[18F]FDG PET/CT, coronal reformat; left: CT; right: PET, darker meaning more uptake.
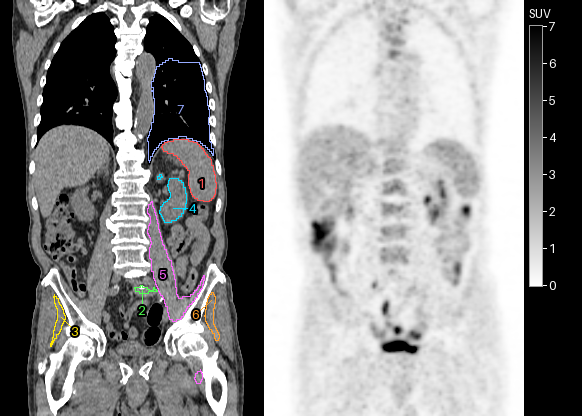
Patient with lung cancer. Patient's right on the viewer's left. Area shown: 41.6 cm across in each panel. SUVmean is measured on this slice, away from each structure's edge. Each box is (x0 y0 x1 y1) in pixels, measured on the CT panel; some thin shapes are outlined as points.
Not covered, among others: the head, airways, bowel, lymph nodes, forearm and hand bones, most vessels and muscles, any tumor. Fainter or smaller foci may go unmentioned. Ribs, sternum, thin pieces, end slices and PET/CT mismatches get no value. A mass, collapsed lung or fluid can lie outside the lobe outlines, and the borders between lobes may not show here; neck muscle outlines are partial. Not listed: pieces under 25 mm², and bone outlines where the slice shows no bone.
The plane lies in the middle of the trunk.
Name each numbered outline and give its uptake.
1: spleen, SUVmean 2.2, above the liver
2: left iliac artery
3: right gluteus minimus, SUVmean 0.9
4: left kidney, SUVmean 3.0, above the liver
5: left iliopsoas, SUVmean 0.9
6: left gluteus minimus, SUVmean 1.0
7: left lower lobe, SUVmean 0.4, well below the liver
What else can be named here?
Right adrenal gland: (97 159 108 177)
Urinary bladder: (115 341 153 357); peak above SUV 7, the top of the scale
Right kidney: (71 187 93 220); SUVmean 2.3, above the liver
Liver: (32 126 108 216); SUVmean 1.9
Right lower lobe: (37 62 116 145); SUVmean 0.4, well below the liver
Left upper lobe: (144 15 197 65); SUVmean 0.4, well below the liver
Right upper lobe: (52 13 115 66); SUVmean 0.4, well below the liver
Aorta: (134 52 154 140); SUVmean 1.4, below the liver
Right iliac artery: (108 285 119 295) and (103 311 106 314)
Left iliac vein: (142 275 153 289) and (125 277 139 286); SUVmean 1.0, below the liver
Left external iliac vein: (162 307 167 323)
Right common iliac vein: (111 272 119 282)
Right iliac vein: (103 315 108 323)
Left deep back muscles: (135 0 143 3)
Right deep back muscles: (110 0 120 3)
Left gluteus medius: (215 287 230 336); SUVmean 1.0
Right gluteus medius: (37 294 54 349); SUVmean 1.1
Right iliopsoas: outline 106,202 110,206 110,213 106,215 103,222 111,236 111,263 100,316 96,323 92,323 71,301 63,285 66,285 73,295 80,300 85,300 88,297 88,266 97,243 99,219; SUVmean 0.8
Left ilium and acetabulum: outline 210,264 214,264 218,271 224,275 225,282 217,280 211,287 199,319 201,331 181,334 178,337 178,342 175,340 173,343 176,350 174,355 168,355 164,349 165,334 170,326 186,316 188,309 204,286; SUVmean 1.0
Left pubic bone: (139 362 152 379); SUVmean 1.4
Right ilium and acetabulum: outline 51,268 55,268 60,286 70,301 88,322 95,324 103,332 106,349 102,355 97,355 97,345 93,340 83,336 71,338 71,335 66,333 70,324 59,296 50,284 42,284 43,277 49,273; SUVmean 1.0
Right pubic bone: (118 362 131 383); SUVmean 1.2
Left clavicle: (169 0 185 6)
Right clavicle: (76 0 86 3)
Left femur: (178 332 226 415); SUVmean 0.7
Right femur: (38 335 93 415); SUVmean 0.7
Left humerus: (200 0 228 20); SUVmean 0.5
Right humerus: (29 0 51 10); SUVmean 0.6
Left scapula: (181 4 191 16) and (201 15 214 25); SUVmean 1.4
Right scapula: (34 0 72 25); SUVmean 1.2
Vertebrae (parts of 17 levels): (123 0 133 5) and (106 2 124 14) and (132 2 153 14) and (118 15 140 33) and (118 36 140 51) and (115 49 138 65) and (114 62 131 74) and (116 73 129 93) and (114 94 130 110) and (114 109 130 125) and (114 122 134 143) and (117 139 143 156) and (114 156 149 175) and (112 172 149 200) and (110 201 147 220) and (106 219 148 243) and (112 245 149 267) and (125 272 140 276); SUVmean 2.2
Right ribs: (96 4 106 10) and (110 17 117 23) and (71 19 82 29) and (115 28 118 36) and (53 43 58 53) and (45 60 49 68) and (41 77 44 87) and (37 96 42 106) and (34 114 40 125) and (31 135 36 147) and (29 161 33 171) and (32 197 36 209)
Left ribs: outline 154,4 175,19 180,26 180,31 171,21 165,18 163,14 160,14 156,10 151,10 and (140 19 147 29) and (141 30 144 36) and (194 47 199 55) and (202 66 206 74) and (206 82 211 93) and (209 99 213 110) and (209 116 214 125) and (210 133 214 145) and (215 159 220 173) and (216 199 220 211)
Increased uptake in or close to the left kidney lies at (161 197 166 203), (168 210 174 218) and (176 189 180 198); highest among them: peak SUV 6.5 in this picture.
There is also increased uptake at (48 221 67 250), (198 206 205 214), (118 302 123 314) and (191 264 194 273) (highest among them: peak above SUV 7, the top of the scale), outside the named organs. Uptake is also increased at (129 326 136 334) and (146 332 155 338) (highest among them: peak above SUV 7, the top of the scale).